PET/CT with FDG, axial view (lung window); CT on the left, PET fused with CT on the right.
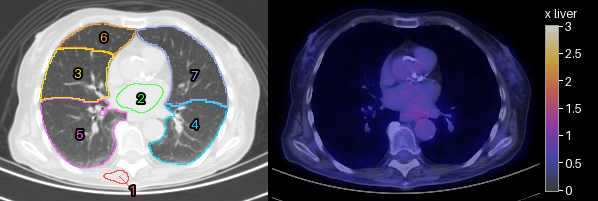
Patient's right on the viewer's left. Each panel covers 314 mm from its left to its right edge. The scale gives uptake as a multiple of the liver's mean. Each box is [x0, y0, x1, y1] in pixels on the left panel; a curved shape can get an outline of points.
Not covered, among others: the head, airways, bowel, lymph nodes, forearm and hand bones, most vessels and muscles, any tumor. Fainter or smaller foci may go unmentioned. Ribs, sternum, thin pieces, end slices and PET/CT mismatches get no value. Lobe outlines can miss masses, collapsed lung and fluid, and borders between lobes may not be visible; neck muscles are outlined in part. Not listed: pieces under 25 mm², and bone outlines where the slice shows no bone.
Thoracic level.
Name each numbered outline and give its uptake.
1: right paraspinal muscles
2: left atrium, about 0.8 x liver
3: middle lobe of the right lung, about 0.2 x liver
4: lower lobe of the left lung, about 0.3 x liver
5: lower lobe of the right lung, about 0.3 x liver
6: upper lobe of the right lung, about 0.1 x liver
7: upper lobe of the left lung, about 0.2 x liver
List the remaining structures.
Right atrium: [108, 57, 118, 80]
Aorta: [119, 57, 142, 79] and [143, 118, 164, 140]; about 0.7 x liver
Right ventricular outflow tract where it becomes the main pulmonary artery: [141, 48, 163, 70]
Left paraspinal muscles: [137, 169, 165, 181]
Left scapula: [216, 137, 239, 155]
Right scapula: [22, 141, 46, 160]
Sternum: [122, 18, 146, 27]
Vertebra: [117, 127, 144, 154] and [117, 161, 146, 175]; about 0.6 x liver
Right ribs: [42, 54, 50, 73] and [35, 88, 39, 103] and [36, 112, 41, 125] and [43, 133, 50, 151] and [62, 162, 81, 173]
Left ribs: [216, 58, 224, 74] and [228, 88, 233, 99] and [227, 109, 233, 120] and [218, 125, 224, 140] and [189, 151, 208, 167]